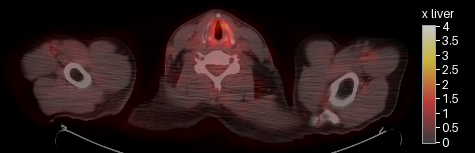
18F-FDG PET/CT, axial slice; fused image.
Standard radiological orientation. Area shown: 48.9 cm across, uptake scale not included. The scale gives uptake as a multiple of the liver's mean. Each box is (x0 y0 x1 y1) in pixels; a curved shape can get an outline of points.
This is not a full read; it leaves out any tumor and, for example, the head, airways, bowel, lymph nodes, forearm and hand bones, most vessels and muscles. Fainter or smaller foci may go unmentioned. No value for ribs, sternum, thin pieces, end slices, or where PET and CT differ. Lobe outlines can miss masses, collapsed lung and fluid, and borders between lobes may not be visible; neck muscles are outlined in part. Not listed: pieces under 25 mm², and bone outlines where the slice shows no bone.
The slice passes through the middle of the neck.
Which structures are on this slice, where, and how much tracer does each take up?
Left humerus, (330 72 358 106), mean uptake 0.1 times the liver's. Right humerus, (64 63 90 87), mean uptake 0.2 times the liver's. Left scapula at (325 110 338 122). The cervical vertebra is at (195 51 238 89), mean uptake 0.6 times the liver's.
Focal uptake in the middle of the neck, near the midline, in front of the spine, at (212 21 228 32): peak uptake 1.9 times the liver's mean.